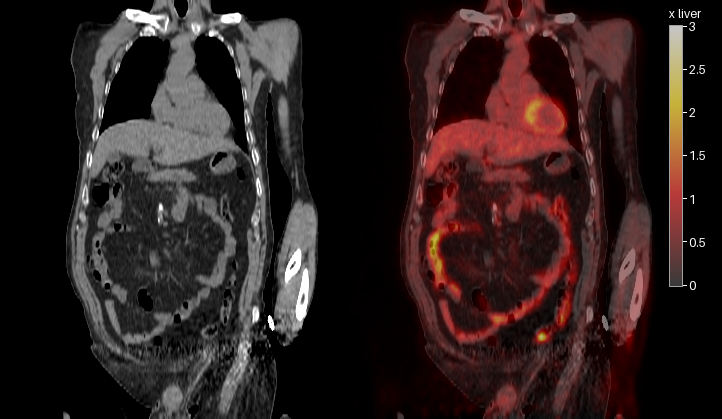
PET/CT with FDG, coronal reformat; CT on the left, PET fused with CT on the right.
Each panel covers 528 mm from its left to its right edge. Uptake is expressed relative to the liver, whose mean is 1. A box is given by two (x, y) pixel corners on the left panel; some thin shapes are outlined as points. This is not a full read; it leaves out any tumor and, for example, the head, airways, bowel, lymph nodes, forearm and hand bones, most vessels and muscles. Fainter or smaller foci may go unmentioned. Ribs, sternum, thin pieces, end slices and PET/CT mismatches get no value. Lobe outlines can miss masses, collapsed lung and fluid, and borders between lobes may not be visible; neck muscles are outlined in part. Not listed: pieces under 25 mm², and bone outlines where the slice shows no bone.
The plane lies in the front part of the trunk.
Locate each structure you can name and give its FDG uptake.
| Structure | Location | Uptake |
|---|---|---|
| gallbladder | (108, 150)-(120, 162) | - |
| liver | (89, 119)-(233, 177) | mean uptake on this slice 0.9 times the whole liver's mean |
| middle lobe of the right lung | (100, 88)-(154, 130) | about 0.2 x liver |
| upper lobe of the left lung | (195, 34)-(245, 146) | about 0.2 x liver |
| upper lobe of the right lung | (110, 38)-(167, 90) | about 0.2 x liver |
| pancreas | (147, 169)-(196, 183) | about 0.6 x liver |
| stomach with its contents | (210, 150)-(234, 174) | about 0.3 x liver |
| left lobe of the thyroid | (185, 3)-(196, 18) | - |
| right lobe of the thyroid | (169, 6)-(176, 18) | - |
| heart muscle | (186, 97)-(230, 133) | about 1.6 x liver |
| right atrium | (150, 84)-(172, 121) | about 0.7 x liver |
| left ventricle | (199, 106)-(226, 130) | about 0.8 x liver |
| right ventricle | (168, 106)-(196, 133) | about 0.8 x liver |
| aorta | (167, 44)-(196, 105) | about 0.7 x liver |
| pulmonary trunk | (188, 75)-(204, 102) | about 0.7 x liver |
| left iliopsoas muscle | (242, 331)-(244, 337) | - |
| left iliac bone | (252, 306)-(258, 321) | - |
| left clavicle | (222, 13)-(240, 21) and (192, 25)-(199, 33) | - |
| right clavicle | (126, 9)-(167, 30) | about 0.2 x liver |
| right ribs | (141, 28)-(153, 33) and (126, 44)-(131, 49) and (115, 63)-(119, 71) and (106, 84)-(109, 93) and (99, 106)-(102, 118) and (92, 128)-(97, 140) and (87, 153)-(91, 165) and (83, 184)-(86, 193) | - |
| left ribs | (210, 31)-(222, 40) and (228, 47)-(232, 55) and (236, 69)-(239, 77) and (242, 91)-(245, 99) and (244, 113)-(248, 124) and (247, 131)-(251, 143) and (252, 150)-(258, 165) and (257, 178)-(261, 196) | - |
Further areas of uptake in the abdomen or pelvis: (98, 235)-(103, 252) and (205, 335)-(209, 340); brightest of these: up to 2.7 x liver.